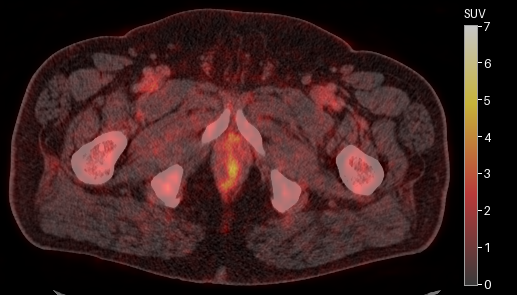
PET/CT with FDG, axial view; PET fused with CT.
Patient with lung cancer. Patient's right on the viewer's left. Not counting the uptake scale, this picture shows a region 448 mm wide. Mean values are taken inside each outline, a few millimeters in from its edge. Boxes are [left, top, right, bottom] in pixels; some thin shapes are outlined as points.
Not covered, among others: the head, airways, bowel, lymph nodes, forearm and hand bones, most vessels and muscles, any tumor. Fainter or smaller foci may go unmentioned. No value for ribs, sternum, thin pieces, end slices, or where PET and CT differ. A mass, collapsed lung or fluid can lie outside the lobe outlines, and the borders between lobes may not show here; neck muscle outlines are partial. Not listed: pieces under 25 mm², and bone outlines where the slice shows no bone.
The slice passes through the pelvis.
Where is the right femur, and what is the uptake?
At [71, 131, 126, 184]; SUVmean 1.7.
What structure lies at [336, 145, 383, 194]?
Left femur, SUVmean 1.6.
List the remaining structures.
Left pubic bone: outline 239,109 259,132 265,161 257,155 239,130 235,119; SUVmean 1.4
Left iliopsoas: [342, 117, 358, 144]; SUVmean 0.8
Left gluteus maximus: [254, 199, 405, 265]; SUVmean 0.5
Right ischium: [151, 165, 182, 207]; SUVmean 1.8
Right pubic bone: [202, 109, 228, 145]; SUVmean 1.3
Left ischium: [268, 168, 301, 212]; SUVmean 1.3
Right gluteus maximus: [45, 180, 196, 255]; SUVmean 0.6
Right iliopsoas: [103, 92, 128, 125]; SUVmean 0.8
Further areas of uptake in the abdomen or pelvis: [230, 164, 235, 174]; peak SUV 4.7 in this picture.